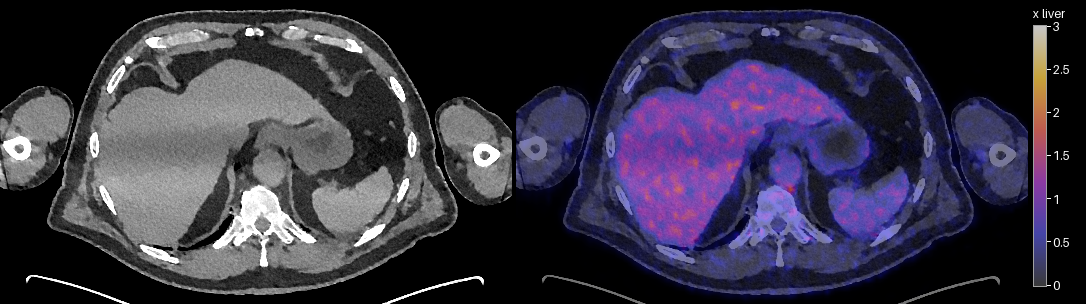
18F-FDG PET/CT, transverse slice; CT on the left, PET fused with CT on the right.
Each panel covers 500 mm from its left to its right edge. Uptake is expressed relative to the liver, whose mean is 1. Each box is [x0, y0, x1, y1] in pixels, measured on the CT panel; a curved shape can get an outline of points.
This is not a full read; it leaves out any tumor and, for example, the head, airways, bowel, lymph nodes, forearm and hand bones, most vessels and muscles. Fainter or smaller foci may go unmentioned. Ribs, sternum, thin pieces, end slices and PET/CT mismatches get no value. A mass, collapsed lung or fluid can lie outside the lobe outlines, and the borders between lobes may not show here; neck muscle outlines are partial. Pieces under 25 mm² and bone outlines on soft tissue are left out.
Abdomen.
On this slice:
- Liver: [100, 59, 329, 244]; mean uptake on this slice 1.0 times the whole liver's mean
- Right lower lobe: [196, 217, 231, 247]
- Spleen: [313, 166, 393, 231]; mean uptake 0.7 times the liver's
- Stomach: [285, 116, 354, 173]; mean uptake 0.3 times the liver's
- Aorta: [253, 149, 284, 185]; mean uptake 0.7 times the liver's
- Inferior vena cava: [229, 139, 235, 145]
- Left deep back muscles: [268, 241, 336, 268]; mean uptake 0.3 times the liver's
- Right deep back muscles: [189, 243, 259, 274]; mean uptake 0.3 times the liver's
- Left humerus: [474, 143, 499, 167]; mean uptake 0.2 times the liver's
- Right humerus: [3, 136, 31, 161]; mean uptake 0.2 times the liver's
- Vertebrae (parts of two levels): [233, 186, 292, 247] and [261, 243, 268, 265]; mean uptake 0.6 times the liver's
- Right ribs: [107, 67, 123, 93] and [91, 134, 97, 157] and [100, 187, 116, 216] and outline 237,216 241,220 241,225 236,235 227,243 212,248 212,245 230,229 and [141, 246, 180, 262]
- Left ribs: [353, 46, 362, 53] and [391, 78, 405, 102] and [409, 134, 414, 157] and [397, 180, 408, 202] and outline 284,214 296,227 316,241 306,242 285,227 282,221 and [354, 224, 384, 246]